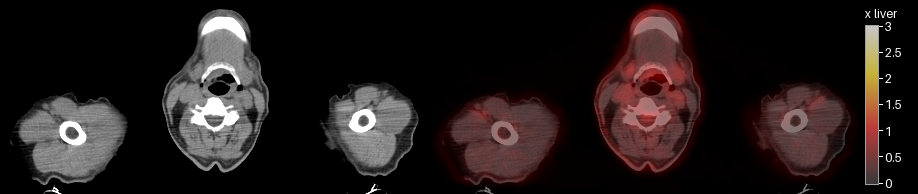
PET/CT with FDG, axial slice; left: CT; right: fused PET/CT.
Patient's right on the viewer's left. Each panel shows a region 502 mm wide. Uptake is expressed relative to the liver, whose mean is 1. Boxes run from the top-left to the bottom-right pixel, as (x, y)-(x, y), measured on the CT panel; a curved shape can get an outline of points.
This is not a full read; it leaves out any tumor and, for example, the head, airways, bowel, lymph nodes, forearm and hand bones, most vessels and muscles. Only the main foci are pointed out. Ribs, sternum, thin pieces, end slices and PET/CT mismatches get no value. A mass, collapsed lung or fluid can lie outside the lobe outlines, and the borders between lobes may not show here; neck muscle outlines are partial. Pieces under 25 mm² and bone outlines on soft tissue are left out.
Level of the middle cervical spine.
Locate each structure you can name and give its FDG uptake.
Left humerus, (349, 109)-(375, 132), mean uptake 0.2 times the liver's. The right humerus is at (60, 121)-(85, 144), mean uptake 0.3 times the liver's. Cervical vertebrae (parts of two levels): (208, 97)-(220, 105) and (191, 104)-(237, 130).